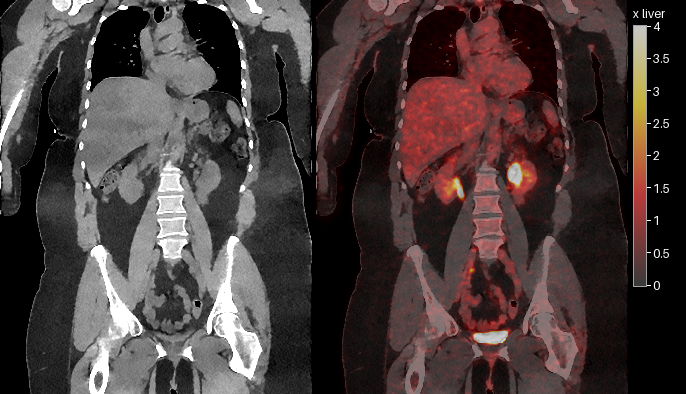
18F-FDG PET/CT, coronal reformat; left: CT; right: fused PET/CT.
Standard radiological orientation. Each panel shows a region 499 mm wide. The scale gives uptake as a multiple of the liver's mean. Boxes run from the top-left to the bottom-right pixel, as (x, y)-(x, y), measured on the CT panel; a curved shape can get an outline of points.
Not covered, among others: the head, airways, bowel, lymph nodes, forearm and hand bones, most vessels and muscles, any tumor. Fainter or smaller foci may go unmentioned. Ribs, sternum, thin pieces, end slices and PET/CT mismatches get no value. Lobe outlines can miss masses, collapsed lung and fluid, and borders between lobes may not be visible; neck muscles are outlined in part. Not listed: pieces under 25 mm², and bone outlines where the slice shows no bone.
The plane lies in the middle of the trunk.
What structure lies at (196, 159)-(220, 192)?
Left kidney, mean uptake 2.2 times the liver's.
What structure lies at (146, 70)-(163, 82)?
Right atrium.
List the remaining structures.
Left ribs: (197, 0)-(206, 3) and (218, 5)-(226, 9) and (232, 21)-(237, 28) and (238, 41)-(242, 48) and (241, 60)-(245, 68) and (241, 79)-(245, 88) and (242, 98)-(246, 105) and (244, 119)-(248, 127) and (249, 140)-(252, 148) and (249, 165)-(251, 170) and (240, 185)-(243, 190)
Pulmonary artery: (157, 33)-(182, 50); mean uptake 0.9 times the liver's
Aorta: (170, 121)-(183, 158) and (155, 19)-(182, 37); mean uptake 0.8 times the liver's
Right humerus: outline (21, 89) (20, 98) (17, 100) (17, 104) (1, 136) (0, 148) (2, 124) (4, 123) (9, 106) and (52, 0)-(70, 10) and (0, 161)-(1, 170); mean uptake 0.4 times the liver's
Right lower lobe: outline (122, 69) (129, 71) (130, 73) (140, 72) (135, 75) (105, 75) (90, 87) (91, 78) (94, 76) (104, 73) (112, 73) (113, 71)
Left gluteus medius: (233, 244)-(264, 325); mean uptake 0.2 times the liver's
Right pubic bone: (155, 343)-(165, 357)
Portal and splenic vein: (133, 125)-(137, 128) and (193, 125)-(196, 129)
Left femur: (214, 313)-(261, 378); mean uptake 0.3 times the liver's
Pancreas: (197, 121)-(210, 133); mean uptake 0.6 times the liver's
Right scapula: (68, 0)-(90, 14); mean uptake 0.4 times the liver's
Left iliopsoas: outline (183, 178) (194, 202) (198, 206) (199, 213) (207, 229) (210, 245) (210, 265) (213, 266) (216, 262) (218, 251) (222, 251) (226, 259) (219, 288) (215, 294) (207, 287) (191, 247) (188, 210) (183, 205) (183, 196) (185, 195) (185, 188) (182, 185); mean uptake 0.2 times the liver's
Left ilium and acetabulum: outline (230, 235) (234, 235) (237, 238) (233, 248) (229, 276) (231, 300) (237, 310) (235, 314) (224, 313) (213, 319) (208, 333) (208, 315) (224, 282) (227, 264) (229, 263) (227, 244) (229, 243); mean uptake 0.4 times the liver's
Left adrenal gland: (188, 130)-(193, 142)
Left upper lobe: (183, 1)-(240, 83); mean uptake 0.2 times the liver's
Urinary bladder: outline (189, 329) (193, 330) (190, 334) (188, 334) (185, 338) (175, 340) (174, 342) (161, 338) (159, 335) (182, 334); peak above 4 times the liver's mean, the top of the scale
Left ventricle: (179, 63)-(206, 89); mean uptake 0.9 times the liver's
Right femur: (89, 340)-(107, 393) and (108, 318)-(127, 338); mean uptake 0.3 times the liver's
Right gluteus medius: (73, 258)-(98, 337); mean uptake 0.2 times the liver's
Left pubic bone: (180, 346)-(193, 360)
Right iliac artery: (143, 271)-(149, 288)
Right kidney: (118, 164)-(142, 203); mean uptake 1.4 times the liver's
Myocardium: outline (191, 56) (201, 56) (211, 66) (215, 74) (213, 83) (198, 93) (185, 93) (179, 89) (179, 86) (182, 86) (185, 89) (192, 90) (206, 82) (207, 73) (205, 69) (199, 63) (188, 62); mean uptake 0.7 times the liver's
Right upper lobe: (93, 6)-(148, 57); mean uptake 0.2 times the liver's
Stomach: (177, 99)-(209, 120); mean uptake 0.7 times the liver's
Left iliac vein: outline (183, 249) (189, 251) (198, 266) (204, 283) (203, 293) (200, 292) (193, 270) (182, 258); mean uptake 0.7 times the liver's
Spleen: (226, 100)-(242, 124); mean uptake 0.7 times the liver's
Right middle lobe: (91, 54)-(140, 77); mean uptake 0.2 times the liver's
Left gluteus minimus: outline (232, 281) (234, 281) (243, 308) (248, 316) (249, 327) (244, 325) (242, 315) (233, 299); mean uptake 0.2 times the liver's
Inferior vena cava: (147, 129)-(163, 160) and (149, 80)-(165, 93); mean uptake 0.8 times the liver's
Left scapula: (246, 0)-(261, 13); mean uptake 0.5 times the liver's
Right external iliac vein: (138, 286)-(145, 300)
Vertebrae (parts of five levels): (164, 161)-(178, 169) and (158, 173)-(181, 189) and (156, 194)-(184, 213) and (157, 216)-(187, 237) and (159, 239)-(186, 257); mean uptake 0.7 times the liver's
Right iliopsoas: outline (151, 195) (154, 195) (156, 199) (154, 244) (142, 287) (135, 296) (132, 307) (127, 308) (124, 307) (120, 296) (110, 282) (106, 265) (107, 258) (108, 255) (111, 256) (112, 262) (122, 274) (126, 275) (129, 272) (131, 248) (136, 230) (139, 227) (141, 216); mean uptake 0.2 times the liver's
Liver: (85, 75)-(171, 160) and (88, 168)-(102, 185); mean uptake on this slice 1.0 times the whole liver's mean
Right ilium and acetabulum: outline (100, 244) (104, 249) (104, 267) (106, 268) (109, 282) (120, 302) (139, 321) (143, 329) (139, 334) (132, 334) (125, 323) (120, 319) (114, 319) (110, 313) (105, 281) (98, 261) (91, 255) (93, 246); mean uptake 0.4 times the liver's
Right iliac vein: (150, 248)-(159, 268)
Left atrium: (154, 54)-(187, 82); mean uptake 0.8 times the liver's
Right gluteus minimus: (96, 275)-(107, 319); mean uptake 0.2 times the liver's
Right ribs: (117, 6)-(126, 9) and (99, 16)-(105, 20) and (91, 38)-(95, 44) and (87, 60)-(90, 68) and (86, 81)-(90, 89) and (85, 100)-(88, 108) and (82, 120)-(86, 127) and (80, 143)-(81, 149) and (82, 161)-(83, 168) and (85, 183)-(89, 188)
Left lower lobe: (211, 80)-(242, 102)
On PET there is increased uptake at (191, 163)-(213, 187), in or next to the left kidney (peak above 4 times the liver's mean, the top of the scale). Increased uptake in or close to the right kidney lies at (129, 178)-(147, 198); peak above 4 times the liver's mean, the top of the scale.